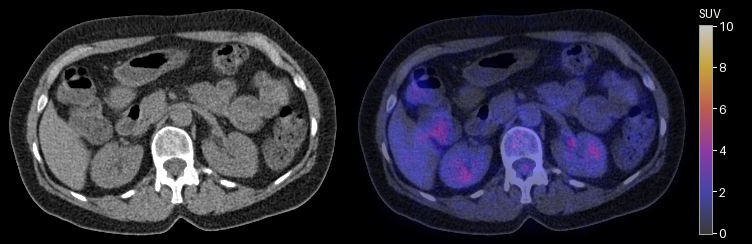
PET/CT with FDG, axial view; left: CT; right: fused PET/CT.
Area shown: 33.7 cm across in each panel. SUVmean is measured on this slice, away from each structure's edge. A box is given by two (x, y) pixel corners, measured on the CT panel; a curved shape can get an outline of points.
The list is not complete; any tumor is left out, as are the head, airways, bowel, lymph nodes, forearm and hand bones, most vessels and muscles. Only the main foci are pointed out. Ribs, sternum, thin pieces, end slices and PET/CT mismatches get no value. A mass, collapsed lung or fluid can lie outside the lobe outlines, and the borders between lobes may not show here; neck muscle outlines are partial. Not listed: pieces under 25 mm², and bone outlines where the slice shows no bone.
The slice passes through the abdomen.
Left kidney (202, 132)-(258, 177): SUVmean about 2.2. The right kidney is at (91, 143)-(142, 188), SUVmean about 2.4. The liver is at (39, 103)-(89, 189), SUVmean about 1.7. Pancreas, (140, 92)-(164, 115), SUVmean about 1.2. The stomach is at (114, 49)-(185, 86), SUVmean about 0.5. Aorta (171, 103)-(192, 125): SUVmean about 1.6. The inferior vena cava is at (140, 113)-(159, 126). Left deep back muscles, (185, 180)-(247, 212), SUVmean about 0.7. Right deep back muscles, (103, 187)-(169, 219), SUVmean about 0.9. The vertebrae (parts of two levels) are at (153, 127)-(210, 189) and (162, 175)-(190, 202), SUVmean about 2.1. The right ribs are at (37, 95)-(47, 109) and (33, 143)-(39, 159) and (122, 190)-(133, 197) and (71, 192)-(85, 200). The left ribs are at (296, 81)-(304, 88) and (311, 118)-(316, 134) and (276, 172)-(290, 182) and (221, 181)-(235, 186).